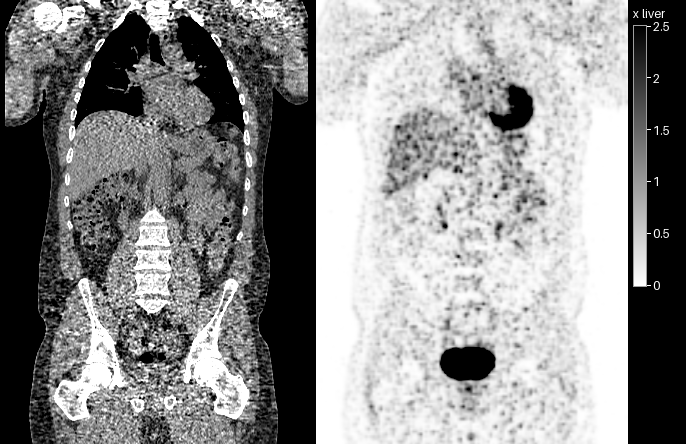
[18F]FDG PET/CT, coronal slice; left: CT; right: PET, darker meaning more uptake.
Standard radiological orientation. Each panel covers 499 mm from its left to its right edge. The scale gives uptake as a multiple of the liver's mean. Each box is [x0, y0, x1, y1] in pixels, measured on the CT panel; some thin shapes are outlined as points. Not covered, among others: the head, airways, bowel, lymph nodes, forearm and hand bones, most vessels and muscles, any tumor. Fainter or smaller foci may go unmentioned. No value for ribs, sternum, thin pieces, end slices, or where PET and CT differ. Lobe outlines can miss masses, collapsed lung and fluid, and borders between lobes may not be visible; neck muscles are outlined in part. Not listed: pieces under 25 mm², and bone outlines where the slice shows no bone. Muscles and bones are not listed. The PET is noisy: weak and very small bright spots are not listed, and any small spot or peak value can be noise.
The plane lies in the middle of the trunk.
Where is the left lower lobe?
At [229, 120, 243, 131] and [208, 116, 225, 124].
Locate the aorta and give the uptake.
At [152, 158, 168, 201] and [166, 45, 181, 58]; mean uptake 0.8 times the liver's.
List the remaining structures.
Urinary bladder: [136, 365, 165, 376]; peak above 2.5 times the liver's mean, the top of the scale
Liver: [68, 111, 144, 200] and [147, 135, 160, 162]; mean uptake on this slice 1.0 times the whole liver's mean
Left ventricle: [177, 94, 203, 119]; mean uptake 1.6 times the liver's
Inferior vena cava: [133, 111, 158, 178]; mean uptake 0.8 times the liver's
Left atrium: [146, 76, 187, 116]; mean uptake 1.0 times the liver's
Myocardium: outline 190,86 196,86 203,91 209,98 212,109 209,118 203,124 183,126 176,124 175,117 181,120 193,120 204,110 200,98 186,91; above 2.5 times the liver's mean, the top of the scale
Right middle lobe: [79, 78, 139, 102]; mean uptake 0.3 times the liver's
Left iliac vein: [168, 299, 180, 323]; mean uptake 0.8 times the liver's
Right lower lobe: outline 138,95 141,106 139,115 130,115 116,109 93,110 83,116 75,126 79,101 92,100 93,98 98,101 128,103 129,101 134,101; mean uptake 0.3 times the liver's
Left upper lobe: [177, 18, 242, 122]; mean uptake 0.4 times the liver's
Left adrenal gland: [174, 170, 181, 179]
Pulmonary artery: [138, 67, 158, 77] and [172, 60, 185, 71]; mean uptake 0.8 times the liver's
Portal and splenic vein: [175, 164, 179, 168]
Pancreas: [178, 157, 203, 173]; mean uptake 0.9 times the liver's
Right upper lobe: [86, 15, 148, 80]; mean uptake 0.3 times the liver's
Stomach: [171, 129, 214, 160]; mean uptake 1.1 times the liver's
Spleen: [229, 129, 237, 137]
Right atrium: [145, 106, 150, 112]
Increased uptake in or close to the urinary bladder lies at [124, 347, 178, 380]; peak above 2.5 times the liver's mean, the top of the scale. The bladder's uptake reaches beyond its CT outline.
Further areas of uptake in the abdomen or pelvis: [127, 223, 130, 228]; peak above 2.5 times the liver's mean, the top of the scale.